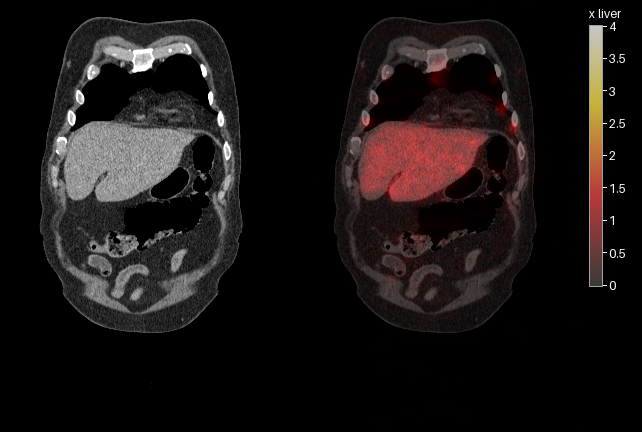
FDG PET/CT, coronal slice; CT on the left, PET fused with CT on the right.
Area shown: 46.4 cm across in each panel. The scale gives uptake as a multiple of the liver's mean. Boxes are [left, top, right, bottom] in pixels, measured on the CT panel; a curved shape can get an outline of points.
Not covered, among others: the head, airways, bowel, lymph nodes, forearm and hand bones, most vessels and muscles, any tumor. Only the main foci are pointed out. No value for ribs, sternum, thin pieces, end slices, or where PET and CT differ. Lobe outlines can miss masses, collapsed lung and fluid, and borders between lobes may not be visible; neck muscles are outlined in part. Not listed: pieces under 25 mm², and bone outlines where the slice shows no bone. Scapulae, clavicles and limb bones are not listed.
The plane lies in the front part of the trunk.
The liver is at [63, 122, 193, 201], mean uptake on this slice 1.0 times the whole liver's mean. Right middle lobe, [71, 81, 148, 129], mean uptake 0.1 times the liver's. Left upper lobe [152, 54, 208, 108]: mean uptake 0.1 times the liver's. Right upper lobe: [93, 64, 151, 85]. The stomach is at [147, 165, 189, 199], mean uptake 0.1 times the liver's. Sternum: [132, 48, 153, 71]. Right ribs at [87, 64, 93, 78] and [76, 90, 83, 103] and [68, 110, 74, 124]. Left ribs at [185, 44, 191, 53] and [201, 64, 205, 76] and [208, 92, 212, 103] and [218, 111, 222, 125] and [223, 141, 229, 158].